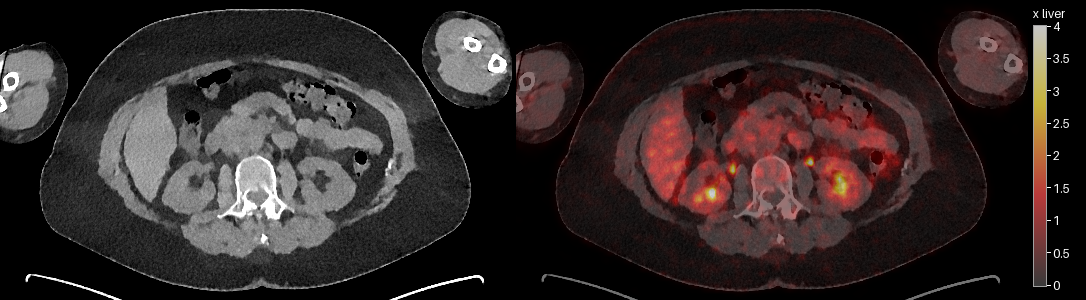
18F-FDG PET/CT, transverse slice; CT on the left, PET fused with CT on the right.
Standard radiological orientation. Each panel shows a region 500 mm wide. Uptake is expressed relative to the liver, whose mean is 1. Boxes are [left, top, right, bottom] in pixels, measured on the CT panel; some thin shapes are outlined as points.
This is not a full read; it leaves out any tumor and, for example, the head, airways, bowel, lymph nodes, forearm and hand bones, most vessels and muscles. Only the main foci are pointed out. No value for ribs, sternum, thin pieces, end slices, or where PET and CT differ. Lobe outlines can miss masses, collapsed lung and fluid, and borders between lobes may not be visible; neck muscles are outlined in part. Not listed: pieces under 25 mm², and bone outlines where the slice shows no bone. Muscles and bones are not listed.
Abdominal level.
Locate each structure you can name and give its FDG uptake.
Left kidney: [299, 157, 355, 209]. The right kidney is at [163, 161, 214, 212]. Liver, [124, 91, 175, 200], mean uptake on this slice 1.0 times the whole liver's mean. The pancreas is at [219, 117, 241, 126]. Aorta at [249, 135, 263, 148]. The inferior vena cava is at [222, 137, 243, 153], mean uptake 0.8 times the liver's.
Increased uptake in or close to the left kidney lies at [290, 157, 297, 165] and [317, 172, 331, 196]; highest among them: peak over 4 x liver, where the scale ends. Increased uptake in or close to the right kidney lies at [180, 196, 185, 201], [189, 186, 199, 201] and [214, 164, 219, 173]; highest among them: peak over 4 x liver, where the scale ends.